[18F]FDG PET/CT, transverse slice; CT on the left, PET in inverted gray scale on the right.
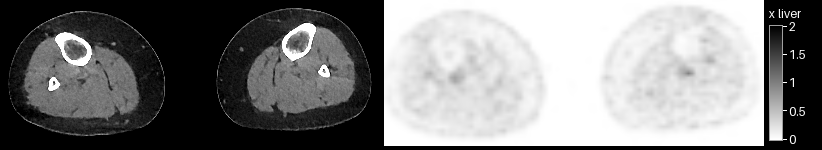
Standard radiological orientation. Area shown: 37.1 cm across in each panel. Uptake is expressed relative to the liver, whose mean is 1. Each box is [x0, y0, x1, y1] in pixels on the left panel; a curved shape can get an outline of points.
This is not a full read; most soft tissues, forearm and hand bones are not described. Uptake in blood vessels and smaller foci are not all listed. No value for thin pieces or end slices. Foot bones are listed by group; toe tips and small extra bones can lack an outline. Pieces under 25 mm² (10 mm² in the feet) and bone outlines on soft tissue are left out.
Lower legs.
Outlined structures:
Left fibula: [319, 64, 330, 76]
Right fibula: [48, 76, 58, 90]
Left tibia: [282, 22, 316, 59]; mean uptake 0.1 times the liver's
Right tibia: [54, 31, 92, 66]; mean uptake 0.2 times the liver's